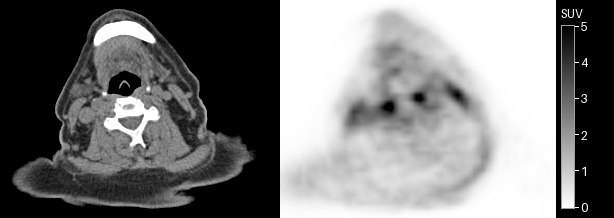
[18F]FDG PET/CT, axial view; CT on the left, PET in inverted gray scale on the right.
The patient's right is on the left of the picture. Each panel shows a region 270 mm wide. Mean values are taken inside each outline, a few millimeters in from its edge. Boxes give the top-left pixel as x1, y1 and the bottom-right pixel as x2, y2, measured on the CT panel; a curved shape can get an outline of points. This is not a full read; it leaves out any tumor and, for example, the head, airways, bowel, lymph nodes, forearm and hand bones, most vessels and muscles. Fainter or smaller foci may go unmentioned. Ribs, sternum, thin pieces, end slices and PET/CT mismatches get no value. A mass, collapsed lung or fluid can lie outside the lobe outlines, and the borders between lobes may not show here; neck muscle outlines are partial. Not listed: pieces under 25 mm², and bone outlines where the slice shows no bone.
Level of the middle cervical spine.
The cervical vertebrae (parts of two levels) are at x1=118 y1=98 x2=135 y2=104 and outline 138,101 144,110 155,107 158,115 157,120 150,118 141,130 144,146 130,144 133,138 128,132 118,127 109,129 104,124 105,118 116,117 116,105 124,111 131,111.
A focus of increased uptake lies at the level of the middle of the neck, right of the midline, next to the spine, at x1=99 y1=100 x2=115 y2=115; peak above the display maximum of SUV 5. Focal uptake at the level of the middle of the neck, near the midline, next to the spine, at x1=133 y1=92 x2=145 y2=103: peak above the display maximum of SUV 5. Focal uptake at the level of the middle of the neck, far left of the midline, at x1=168 y1=86 x2=184 y2=103: peak above the display maximum of SUV 5. Focal uptake at the level of the middle of the neck, far right of the midline, at x1=73 y1=110 x2=79 y2=115: SUV up to 3.8 here. Uptake next to a vertebra can come from degenerative change or muscle, though infection, inflammation or a tumor can look alike.